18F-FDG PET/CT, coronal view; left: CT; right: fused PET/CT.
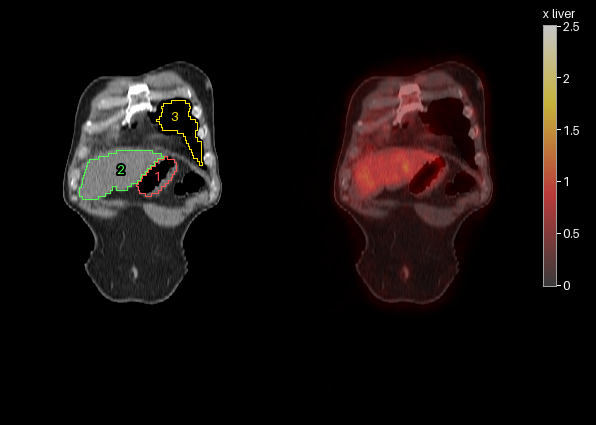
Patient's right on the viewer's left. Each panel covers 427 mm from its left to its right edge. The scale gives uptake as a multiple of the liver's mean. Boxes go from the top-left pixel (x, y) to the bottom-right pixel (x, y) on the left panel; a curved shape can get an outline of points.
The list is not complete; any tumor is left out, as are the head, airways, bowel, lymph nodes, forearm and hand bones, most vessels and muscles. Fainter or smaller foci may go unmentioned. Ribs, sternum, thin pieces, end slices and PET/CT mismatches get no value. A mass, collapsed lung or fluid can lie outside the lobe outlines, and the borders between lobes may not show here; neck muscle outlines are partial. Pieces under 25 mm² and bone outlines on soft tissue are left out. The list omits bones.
The plane lies in the front part of the trunk.
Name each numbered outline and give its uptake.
1: stomach, mean uptake 0.5 times the liver's
2: liver, here 0.8 times the whole liver's mean
3: left upper lobe, mean uptake 0.1 times the liver's